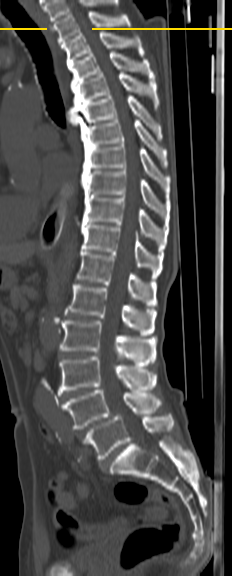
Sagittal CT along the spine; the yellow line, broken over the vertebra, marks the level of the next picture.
The line crosses the T2 vertebral body.
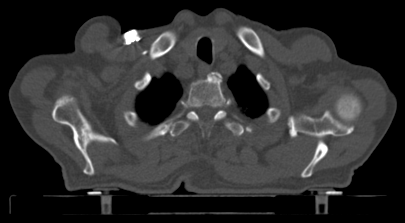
Axial CT, bone window.
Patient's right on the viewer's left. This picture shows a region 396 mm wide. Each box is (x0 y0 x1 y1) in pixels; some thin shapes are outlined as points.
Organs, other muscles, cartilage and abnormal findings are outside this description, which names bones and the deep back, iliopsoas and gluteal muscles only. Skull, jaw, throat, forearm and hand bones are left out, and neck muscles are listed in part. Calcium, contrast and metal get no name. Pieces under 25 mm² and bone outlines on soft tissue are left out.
The T2 vertebra is at (188 74 224 105) and (202 131 210 138). Part of T3 at (169 120 188 135) and (225 122 242 135) and (186 111 198 119) and (214 111 225 119). Left clavicle at (236 26 264 58). Right clavicle at (147 31 176 60). Left humerus: (332 93 361 123). Left scapula at outline 329,109 341,120 351,123 353,129 345,135 328,136 324,140 326,154 312,172 303,177 301,173 311,160 316,143 301,133 292,137 289,117 304,114 319,118. The right scapula is at outline 64,95 74,99 97,133 112,140 94,142 89,146 93,174 84,172 85,160 74,143 71,128 55,121 52,116 56,101. The left deep back muscles are at (211 128 236 155). The right deep back muscles are at (172 128 199 155). Right ribs at (136 74 150 88) and (148 101 187 138) and (125 113 136 125). The left ribs are at (257 74 268 88) and (224 100 229 109) and (266 108 279 122) and (242 125 252 131).